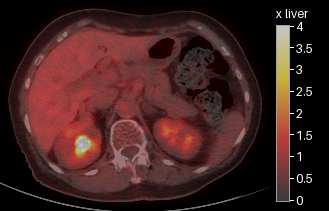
FDG PET/CT, axial view; fused image.
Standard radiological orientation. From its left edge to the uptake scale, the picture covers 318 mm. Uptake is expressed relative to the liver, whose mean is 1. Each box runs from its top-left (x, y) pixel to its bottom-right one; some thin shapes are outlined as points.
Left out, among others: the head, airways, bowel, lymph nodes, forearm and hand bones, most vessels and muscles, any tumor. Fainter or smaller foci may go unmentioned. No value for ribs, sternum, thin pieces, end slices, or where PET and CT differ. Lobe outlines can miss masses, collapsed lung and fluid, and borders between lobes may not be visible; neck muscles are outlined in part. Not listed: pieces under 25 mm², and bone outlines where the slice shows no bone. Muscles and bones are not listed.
Abdomen.
Outlined structures:
- Left adrenal: (144, 103) to (157, 115)
- Left kidney: (154, 118) to (199, 158); about 1.3 x liver
- Right kidney: (54, 122) to (101, 168); about 1.2 x liver
- Liver: outline (88, 29) (125, 36) (162, 37) (150, 44) (135, 60) (102, 57) (92, 69) (84, 72) (78, 78) (79, 82) (87, 84) (110, 81) (105, 88) (79, 103) (73, 120) (56, 136) (50, 149) (46, 153) (40, 152) (27, 107) (31, 82) (40, 64) (54, 48) (71, 35); here 1.0 times the whole liver's mean
- Pancreas: outline (132, 66) (143, 66) (165, 73) (169, 80) (170, 93) (193, 105) (197, 112) (193, 116) (180, 116) (166, 107) (158, 106) (153, 102) (152, 89) (143, 77) (122, 74) (122, 68); about 0.6 x liver
- Spleen: (209, 111) to (243, 161); about 0.5 x liver
- Stomach with its contents: (136, 36) to (180, 69); about 0.4 x liver
- Aorta: (115, 98) to (138, 117); about 0.9 x liver
- IVC: (90, 87) to (116, 108); about 0.8 x liver
- Portal or splenic vein: (85, 72) to (115, 83) and (145, 85) to (152, 102)
On PET there is increased uptake at (75, 135) to (93, 156), in or next to the right kidney (peak above the display maximum of 4 x liver).